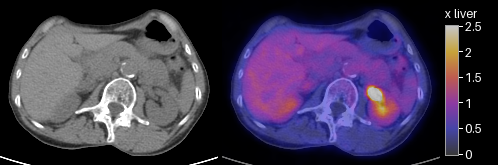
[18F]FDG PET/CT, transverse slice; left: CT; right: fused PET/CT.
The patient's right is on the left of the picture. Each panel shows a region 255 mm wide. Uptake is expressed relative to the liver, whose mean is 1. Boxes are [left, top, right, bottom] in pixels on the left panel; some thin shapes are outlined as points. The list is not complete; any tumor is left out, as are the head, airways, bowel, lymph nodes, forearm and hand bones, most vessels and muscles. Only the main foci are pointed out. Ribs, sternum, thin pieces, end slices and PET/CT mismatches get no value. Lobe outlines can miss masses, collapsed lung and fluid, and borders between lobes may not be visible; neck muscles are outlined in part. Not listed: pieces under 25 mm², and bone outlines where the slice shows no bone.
Abdominal level.
On this slice:
- Left kidney: [143, 83, 179, 123]; mean uptake 2.2 times the liver's
- Right kidney: [56, 98, 77, 119]
- Liver: [20, 26, 122, 121]; here 1.0 times the whole liver's mean
- Pancreas: [93, 43, 133, 62]; mean uptake 0.8 times the liver's
- Spleen: [179, 70, 193, 112]; mean uptake 0.8 times the liver's
- Stomach: [137, 20, 175, 56]; mean uptake 0.4 times the liver's
- Aorta: [120, 61, 136, 75]
- Inferior vena cava: [93, 63, 113, 76]
- Left deep back muscles: [117, 124, 165, 150]; mean uptake 0.4 times the liver's
- Right deep back muscles: [57, 117, 104, 143]; mean uptake 0.4 times the liver's
- Left psoas: [136, 91, 143, 113]
- Right psoas: [89, 88, 97, 104]
- Vertebrae (parts of two levels): outline 119,78 127,80 134,89 135,100 131,112 147,124 134,117 127,126 120,114 124,107 116,101 110,101 106,105 108,112 98,120 94,120 94,114 90,110 76,112 96,106 101,101 106,86 and outline 103,115 109,117 112,124 120,117 123,120 123,125 115,125 113,127 113,139 111,141 107,140 109,133 106,124 100,120; mean uptake 0.7 times the liver's
- Right ribs: [22, 50, 27, 57] and [17, 70, 20, 77] and [15, 96, 19, 106] and [33, 121, 41, 127]
- Left ribs: [185, 45, 190, 53] and [193, 63, 197, 71] and [196, 88, 200, 98] and [179, 116, 187, 125]
Increased uptake in or close to the left kidney lies at [145, 87, 162, 111]; peak over 2.5 x liver, where the scale ends.